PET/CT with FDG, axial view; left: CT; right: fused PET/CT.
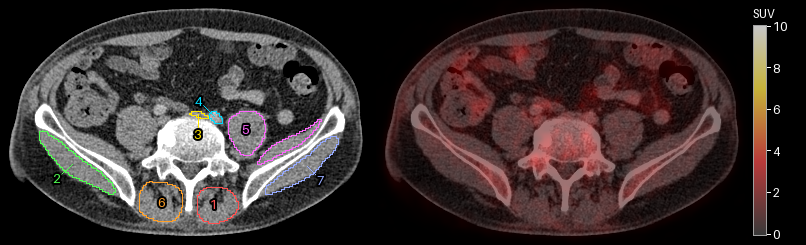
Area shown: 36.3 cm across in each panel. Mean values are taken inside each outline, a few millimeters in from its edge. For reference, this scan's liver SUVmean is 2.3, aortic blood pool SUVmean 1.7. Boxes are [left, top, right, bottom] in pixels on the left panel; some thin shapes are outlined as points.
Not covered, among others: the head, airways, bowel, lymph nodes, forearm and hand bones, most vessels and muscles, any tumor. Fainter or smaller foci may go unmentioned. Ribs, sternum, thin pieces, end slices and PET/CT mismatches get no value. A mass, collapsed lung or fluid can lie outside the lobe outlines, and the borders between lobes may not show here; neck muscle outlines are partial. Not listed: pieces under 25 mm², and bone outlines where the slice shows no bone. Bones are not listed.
Pelvis.
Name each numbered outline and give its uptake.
1: left deep back muscles, SUVmean 0.8
2: right gluteus medius, SUVmean 0.7
3: left common iliac vein
4: left common iliac artery
5: left psoas and iliacus, SUVmean 0.9
6: right deep back muscles, SUVmean 0.8
7: left gluteus medius, SUVmean 0.7
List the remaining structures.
Right common iliac artery: [153, 104, 165, 114]
Right common iliac vein: [157, 116, 167, 124]
Right psoas: [117, 107, 155, 154]; SUVmean 1.0
Right iliacus: outline 65,124 115,145 122,151 122,160 114,160 80,143 69,135; SUVmean 0.7